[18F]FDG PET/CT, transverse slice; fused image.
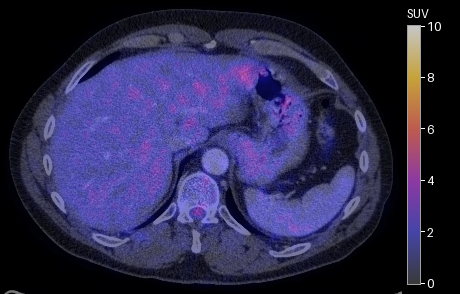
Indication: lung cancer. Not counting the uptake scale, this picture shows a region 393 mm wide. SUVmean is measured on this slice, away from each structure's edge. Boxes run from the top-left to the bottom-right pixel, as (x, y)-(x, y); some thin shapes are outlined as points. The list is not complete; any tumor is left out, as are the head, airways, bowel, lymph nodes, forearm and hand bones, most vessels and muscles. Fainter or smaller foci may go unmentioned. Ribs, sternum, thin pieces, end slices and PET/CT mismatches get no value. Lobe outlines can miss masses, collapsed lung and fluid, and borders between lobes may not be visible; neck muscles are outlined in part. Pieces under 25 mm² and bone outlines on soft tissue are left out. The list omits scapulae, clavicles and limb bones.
Level of the lung bases and upper abdomen.
Outlined structures:
Liver: (50, 52)-(257, 230); SUVmean about 2.1
Left lower lobe: outline (229, 189) (232, 201) (240, 215) (263, 235) (250, 232) (230, 213) (226, 201) (226, 194)
Right lower lobe: (144, 199)-(171, 224) and (179, 159)-(188, 175)
Right middle lobe: (82, 52)-(117, 78)
Spleen: (244, 166)-(354, 235); SUVmean about 1.8
Stomach: (226, 71)-(309, 185); SUVmean about 2.1; in or next to it: peak SUV 4.0 in this picture
Aorta: (203, 148)-(228, 175); SUVmean about 1.6
Inferior vena cava: (167, 134)-(191, 150); SUVmean about 1.5
Left deep back muscles: (203, 229)-(260, 268); SUVmean about 0.8
Right deep back muscles: (121, 225)-(189, 264); SUVmean about 0.8
Vertebrae (parts of two levels): (178, 172)-(218, 222) and (192, 229)-(200, 252); SUVmean about 2.0
Right ribs: (66, 63)-(91, 93) and (44, 117)-(54, 139) and (44, 156)-(51, 175) and (52, 192)-(65, 211) and (153, 203)-(176, 224) and (95, 234)-(129, 245)
Left ribs: (321, 71)-(337, 88) and (355, 111)-(365, 131) and (360, 152)-(366, 171) and (343, 199)-(359, 219) and (218, 206)-(246, 234) and (269, 243)-(308, 256)